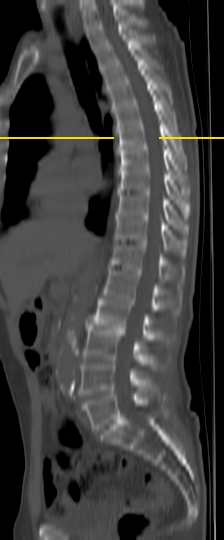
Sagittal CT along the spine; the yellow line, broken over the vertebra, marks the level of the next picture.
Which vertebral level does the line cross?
Level: T7.
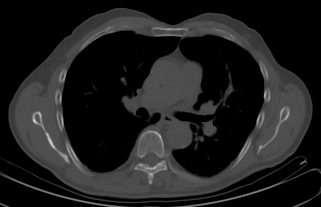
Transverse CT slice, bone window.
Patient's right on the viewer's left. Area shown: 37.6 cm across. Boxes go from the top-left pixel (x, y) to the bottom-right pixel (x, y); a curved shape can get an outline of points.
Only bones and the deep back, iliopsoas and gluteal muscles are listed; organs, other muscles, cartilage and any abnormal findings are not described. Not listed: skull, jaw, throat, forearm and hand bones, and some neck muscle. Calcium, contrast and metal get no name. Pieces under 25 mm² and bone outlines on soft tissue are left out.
Structures:
Part of T6: (148, 175) to (152, 183)
T7 vertebra: (137, 130) to (163, 157) and (134, 162) to (166, 174)
Left 4th rib: (259, 63) to (267, 79)
Left 5th rib: (264, 90) to (269, 102)
Left 6th rib: (256, 113) to (263, 129)
Left 7th rib: (231, 140) to (250, 168)
Left 8th rib: (167, 157) to (195, 182)
Right 3rd rib: (80, 30) to (106, 50)
Right 4th rib: (59, 70) to (65, 83)
Right 5th rib: (55, 91) to (60, 105)
Right 6th rib: (57, 113) to (63, 132)
Right 7th rib: (66, 144) to (87, 173)
Sternum: (151, 27) to (187, 36)
Left scapula: outline (284, 107) (289, 110) (288, 117) (280, 124) (272, 140) (258, 152) (259, 147) (266, 143) (275, 133) (280, 111)
Right scapula: outline (35, 112) (41, 114) (44, 128) (55, 147) (67, 156) (68, 163) (50, 145) (43, 129) (34, 123) (32, 117)
Left deep back muscles: (155, 173) to (185, 187)
Right deep back muscles: (121, 172) to (146, 186)